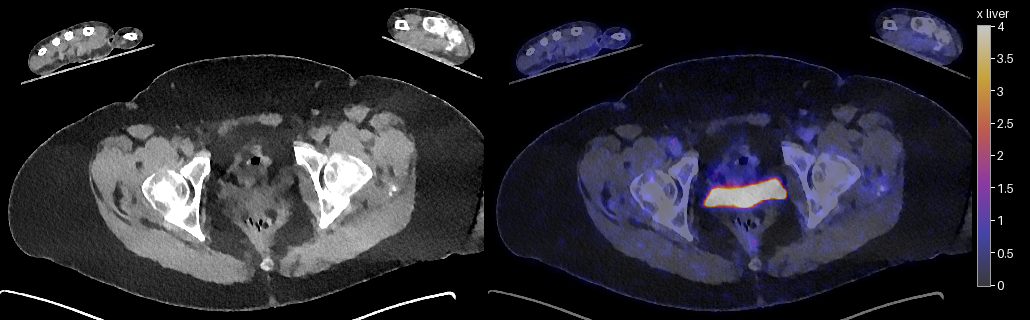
FDG PET/CT, transverse slice; CT on the left, PET fused with CT on the right.
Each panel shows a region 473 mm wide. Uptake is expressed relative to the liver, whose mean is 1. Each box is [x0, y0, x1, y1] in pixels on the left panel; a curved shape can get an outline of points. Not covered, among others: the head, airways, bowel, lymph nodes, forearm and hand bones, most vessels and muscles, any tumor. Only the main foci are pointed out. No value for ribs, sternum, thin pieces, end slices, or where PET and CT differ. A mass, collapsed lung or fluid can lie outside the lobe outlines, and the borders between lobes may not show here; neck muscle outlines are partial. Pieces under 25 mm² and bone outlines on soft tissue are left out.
Pelvis.
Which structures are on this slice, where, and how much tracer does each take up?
| Structure | Location | Uptake |
|---|---|---|
| urinary bladder | [280, 171, 289, 186] | - |
| left femoral artery | [324, 126, 331, 133] | - |
| right external iliac or femoral artery | [172, 139, 180, 145] | - |
| left femoral vein | [312, 129, 325, 141] | - |
| right external iliac or femoral vein | [181, 140, 192, 155] | - |
| left gluteus maximus | outline 403,196 408,196 411,204 408,216 397,229 359,252 314,272 295,273 287,269 287,254 296,248 321,234 348,225 381,203 | mean uptake 0.2 times the liver's |
| right gluteus maximus | outline 112,217 166,234 196,250 231,257 245,266 245,278 213,281 136,252 113,232 110,227 | mean uptake 0.2 times the liver's |
| right gluteus medius | [92, 157, 125, 215] | mean uptake 0.3 times the liver's |
| right gluteus minimus | [121, 182, 137, 210] | - |
| left iliopsoas | [330, 122, 360, 150] | mean uptake 0.2 times the liver's |
| right iliopsoas | [146, 137, 177, 162] | mean uptake 0.2 times the liver's |
| left acetabulum, superior pubic ramus and ischium | outline 293,145 310,148 324,156 326,160 319,170 319,184 322,188 332,188 349,201 329,226 319,226 320,202 316,188 310,171 303,164 296,163 | mean uptake 0.4 times the liver's |
| right acetabulum, superior pubic ramus and ischium | [165, 156, 210, 241] | mean uptake 0.4 times the liver's |
| coccyx or lowest sacrum | [262, 259, 270, 269] | - |
| left femur | [325, 155, 373, 197] and [386, 181, 396, 197] | mean uptake 0.3 times the liver's |
| right femur | [141, 170, 187, 213] | mean uptake 0.3 times the liver's |
Increased uptake in or close to the urinary bladder lies at [215, 177, 298, 207]; peak above 4 times the liver's mean, the top of the scale. The bladder's area of uptake on PET is larger than its outline on the CT.